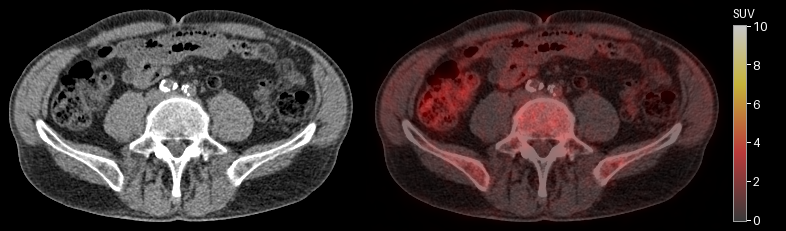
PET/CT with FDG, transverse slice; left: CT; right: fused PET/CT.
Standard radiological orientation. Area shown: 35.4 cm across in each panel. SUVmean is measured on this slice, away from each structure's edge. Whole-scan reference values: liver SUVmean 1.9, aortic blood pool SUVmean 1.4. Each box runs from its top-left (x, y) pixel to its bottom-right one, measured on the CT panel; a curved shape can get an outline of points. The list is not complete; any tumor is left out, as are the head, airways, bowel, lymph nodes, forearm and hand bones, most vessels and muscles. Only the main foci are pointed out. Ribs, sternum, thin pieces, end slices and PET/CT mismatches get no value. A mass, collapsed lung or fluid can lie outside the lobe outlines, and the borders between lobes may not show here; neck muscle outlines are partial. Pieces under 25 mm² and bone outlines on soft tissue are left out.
Level of the iliac crests.
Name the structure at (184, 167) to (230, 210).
Left paraspinal muscles, mean SUV 0.6.
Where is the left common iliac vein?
At (168, 91) to (177, 96).
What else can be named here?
Left psoas muscle: (209, 94) to (250, 140); mean SUV 0.6
Right common iliac vein: (146, 90) to (160, 104)
Left common iliac artery: (181, 84) to (196, 95)
Right iliacus muscle: (72, 144) to (103, 152)
Right iliac bone: outline (37, 119) (69, 147) (113, 161) (123, 176) (120, 190) (112, 189) (90, 166) (44, 141) (35, 126); mean SUV 1.7
Right psoas muscle: (104, 93) to (147, 138); mean SUV 0.7
Vertebra: outline (174, 97) (199, 105) (208, 117) (208, 135) (225, 148) (225, 152) (211, 153) (207, 160) (200, 152) (191, 156) (180, 173) (177, 196) (172, 195) (174, 177) (168, 162) (158, 158) (154, 150) (144, 155) (131, 149) (132, 142) (146, 132) (149, 116) (155, 107); mean SUV 2.1
Right common iliac artery: (160, 79) to (176, 92)
Left gluteus medius: (251, 153) to (296, 178)
Right gluteus medius: outline (49, 150) (59, 151) (91, 168) (99, 174) (100, 183) (94, 184) (67, 172) (52, 161) (47, 153); mean SUV 0.6
Left iliac bone: outline (312, 122) (316, 127) (307, 143) (263, 161) (237, 186) (232, 186) (226, 173) (237, 159) (284, 145); mean SUV 1.6
Right paraspinal muscles: (126, 162) to (170, 212); mean SUV 0.6